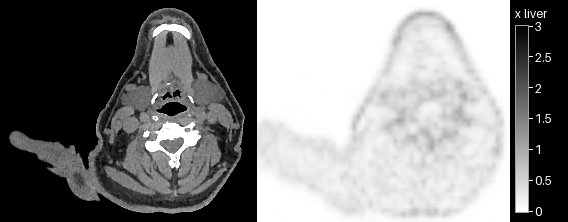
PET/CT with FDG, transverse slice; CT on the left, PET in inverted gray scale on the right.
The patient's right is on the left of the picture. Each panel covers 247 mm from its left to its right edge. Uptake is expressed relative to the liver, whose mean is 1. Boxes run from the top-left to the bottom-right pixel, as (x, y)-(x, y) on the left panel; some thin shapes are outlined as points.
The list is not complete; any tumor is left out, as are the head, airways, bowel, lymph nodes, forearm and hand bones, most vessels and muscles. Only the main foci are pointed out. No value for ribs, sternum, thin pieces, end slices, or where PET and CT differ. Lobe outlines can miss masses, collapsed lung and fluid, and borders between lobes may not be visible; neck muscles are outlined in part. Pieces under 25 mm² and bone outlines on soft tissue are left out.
Level of the middle cervical spine.
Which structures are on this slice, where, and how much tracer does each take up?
Anatomy and uptake:
- Cervical vertebrae (parts of two levels): outline (166, 123) (180, 127) (194, 124) (194, 128) (199, 130) (196, 145) (186, 148) (171, 166) (171, 158) (164, 151) (145, 148) (157, 144) (169, 155) (182, 149) (186, 140) (182, 135) (173, 140) (158, 139) (158, 132) and (145, 141)-(156, 145); mean uptake 0.6 times the liver's